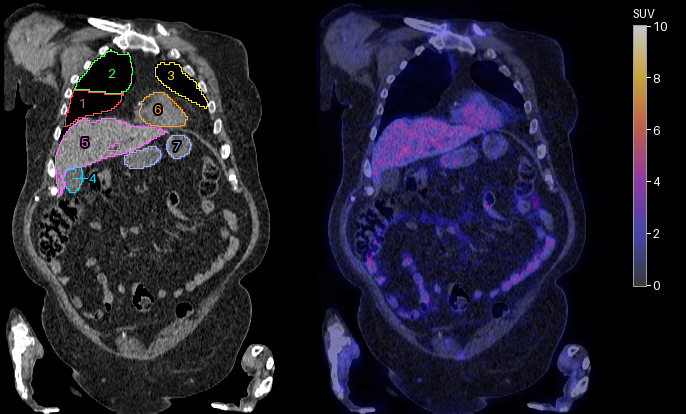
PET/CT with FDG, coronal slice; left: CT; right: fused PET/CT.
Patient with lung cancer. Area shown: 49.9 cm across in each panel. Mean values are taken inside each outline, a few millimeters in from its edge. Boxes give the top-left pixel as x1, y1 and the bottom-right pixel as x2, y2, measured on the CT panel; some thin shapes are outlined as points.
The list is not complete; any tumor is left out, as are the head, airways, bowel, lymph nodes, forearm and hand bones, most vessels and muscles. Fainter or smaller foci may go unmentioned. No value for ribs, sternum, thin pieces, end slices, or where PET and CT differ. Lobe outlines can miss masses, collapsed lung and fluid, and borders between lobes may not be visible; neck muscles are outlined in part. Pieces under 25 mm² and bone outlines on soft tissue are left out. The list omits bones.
The plane lies in the front part of the trunk.
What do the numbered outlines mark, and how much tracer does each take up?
1: middle lobe of the right lung, mean SUV 0.5, well below the liver
2: upper lobe of the right lung, mean SUV 0.6, well below the liver
3: upper lobe of the left lung, mean SUV 0.5, well below the liver
4: gallbladder, mean SUV 0.9, well below the liver
5: liver, mean SUV 2.9
6: right ventricle, mean SUV 2.8, similar to the liver
7: stomach with its contents, mean SUV 1.8, below the liver
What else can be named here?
Lower lobe of the right lung: x1=61 y1=126 x2=68 y2=136